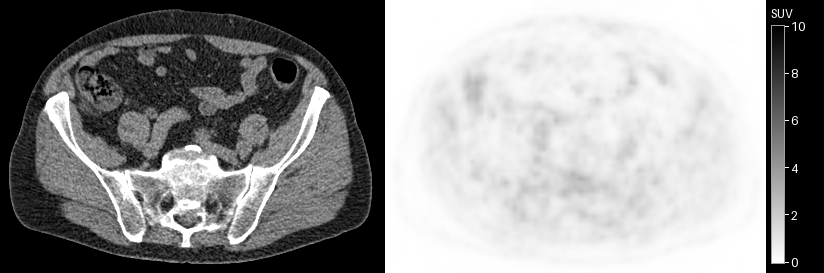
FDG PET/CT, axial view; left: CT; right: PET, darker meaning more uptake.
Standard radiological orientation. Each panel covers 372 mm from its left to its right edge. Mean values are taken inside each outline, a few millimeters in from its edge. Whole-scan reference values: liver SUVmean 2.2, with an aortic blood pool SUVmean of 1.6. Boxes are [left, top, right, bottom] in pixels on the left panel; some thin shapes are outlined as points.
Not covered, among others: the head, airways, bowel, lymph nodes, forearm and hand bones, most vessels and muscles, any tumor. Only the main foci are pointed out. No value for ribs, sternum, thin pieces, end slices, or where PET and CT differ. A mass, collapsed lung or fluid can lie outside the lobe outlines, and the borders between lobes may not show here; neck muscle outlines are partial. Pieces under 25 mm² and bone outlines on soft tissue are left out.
Pelvic level.
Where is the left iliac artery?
At [238, 140, 251, 155].
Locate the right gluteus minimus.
At [58, 137, 66, 147].
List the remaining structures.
Left iliac vein: outline 199,134 203,134 212,144 234,151 237,154 237,161 230,163 217,153 205,149 199,143
Right iliacus: [73, 116, 121, 166]; SUVmean about 0.7
Right deep back muscles: [148, 227, 180, 244]; SUVmean about 0.8
Right iliac vein: [144, 140, 161, 158]; SUVmean about 1.6, below the liver
Left gluteus medius: outline 333,113 340,114 343,119 346,137 348,172 344,180 337,186 305,193 268,210 268,201 282,182 321,146; SUVmean about 0.8
Right gluteus maximus: [58, 202, 118, 241]; SUVmean about 0.6
Left deep back muscles: [195, 233, 221, 246]; SUVmean about 0.9
Right gluteus medius: [35, 127, 110, 209]; SUVmean about 0.7
Right iliac artery: [152, 110, 186, 139]; SUVmean about 1.7, below the liver
Sacrum: [125, 157, 249, 246]; SUVmean about 1.5
Left gluteus minimus: outline 325,104 331,107 331,116 320,146 304,163 289,170 293,160 310,143; SUVmean about 0.9
Right ilium: outline 61,91 67,93 70,124 81,149 105,170 124,174 126,186 143,214 144,230 140,241 132,241 125,235 115,205 99,177 65,143 48,115 47,100; SUVmean about 1.3
Left iliopsoas: [239, 91, 311, 164]; SUVmean about 0.8
Left gluteus maximus: [250, 196, 341, 246]; SUVmean about 0.7
Right psoas: [118, 113, 149, 147]; SUVmean about 0.9
Left ilium: outline 315,87 323,88 328,96 321,105 309,143 278,174 254,229 238,243 230,243 228,231 239,201 250,187 250,171 253,167 271,167 289,150 312,107; SUVmean about 1.2